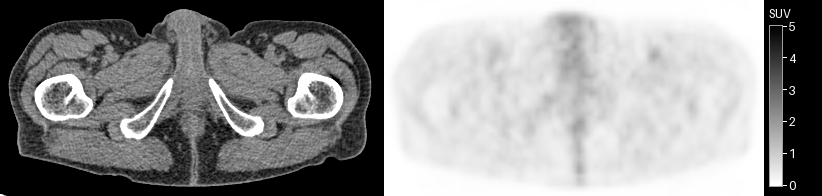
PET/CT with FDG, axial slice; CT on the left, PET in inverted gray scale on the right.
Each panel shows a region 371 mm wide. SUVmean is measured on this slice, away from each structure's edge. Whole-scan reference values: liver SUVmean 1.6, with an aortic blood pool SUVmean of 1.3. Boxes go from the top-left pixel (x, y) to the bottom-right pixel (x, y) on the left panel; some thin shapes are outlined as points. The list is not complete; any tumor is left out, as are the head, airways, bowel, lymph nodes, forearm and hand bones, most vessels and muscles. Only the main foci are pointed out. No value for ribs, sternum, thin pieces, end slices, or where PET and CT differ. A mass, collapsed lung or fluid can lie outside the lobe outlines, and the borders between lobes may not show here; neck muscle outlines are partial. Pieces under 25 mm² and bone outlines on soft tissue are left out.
The slice passes through the pelvis.
Left gluteus maximus (220, 129) to (335, 170): SUVmean 0.5. Right gluteus maximus, (46, 129) to (170, 168), SUVmean 0.5. Left inferior pubic (ischiopubic) ramus and ischium, outline (210, 78) (234, 108) (261, 118) (262, 128) (258, 134) (245, 136) (231, 127) (208, 85), SUVmean 0.7. Right inferior pubic (ischiopubic) ramus and ischium, outline (170, 78) (169, 96) (150, 130) (138, 139) (125, 136) (120, 128) (123, 118) (133, 118) (150, 106), SUVmean 0.8. The left femur is at (288, 72) to (343, 119), SUVmean 0.5. The right femur is at (34, 73) to (91, 120), SUVmean 0.5.